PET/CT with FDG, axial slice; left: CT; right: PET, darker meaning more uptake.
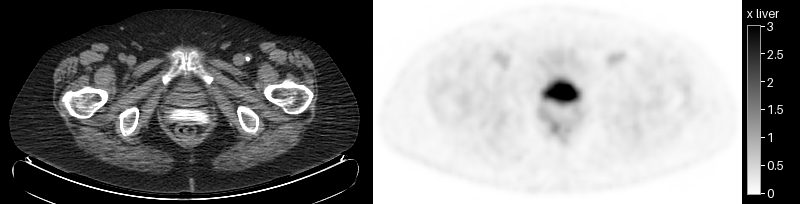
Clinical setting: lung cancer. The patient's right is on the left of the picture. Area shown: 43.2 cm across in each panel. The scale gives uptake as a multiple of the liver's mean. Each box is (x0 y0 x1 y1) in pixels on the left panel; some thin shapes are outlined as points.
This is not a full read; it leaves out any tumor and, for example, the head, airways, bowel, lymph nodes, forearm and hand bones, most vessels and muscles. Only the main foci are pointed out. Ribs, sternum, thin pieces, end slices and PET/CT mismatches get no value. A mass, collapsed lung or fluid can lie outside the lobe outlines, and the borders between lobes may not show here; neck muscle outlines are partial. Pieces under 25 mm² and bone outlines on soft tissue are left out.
The slice passes through the pelvis.
[{"structure": "urinary bladder", "location": "(180 80 192 85)"}, {"structure": "left femoral artery", "location": "(245 54 251 60)"}, {"structure": "right femoral artery", "location": "(118 54 124 60)"}, {"structure": "left femoral vein", "location": "(234 55 244 64)"}, {"structure": "right femoral vein", "location": "(126 56 135 64)"}, {"structure": "left gluteus maximus", "location": "(215 121 305 172)", "uptake": "mean uptake 0.2 times the liver's"}, {"structure": "right gluteus maximus", "location": "(72 126 170 172)", "uptake": "mean uptake 0.2 times the liver's"}, {"structure": "left iliopsoas", "location": "(259 64 277 80)", "uptake": "mean uptake 0.4 times the liver's"}, {"structure": "right iliopsoas", "location": "(95 65 114 86)", "uptake": "mean uptake 0.4 times the liver's"}, {"structure": "left ischium", "location": "(237 106 258 133)", "uptake": "mean uptake 0.4 times the liver's"}, {"structure": "left pubic bone", "location": "(187 51 212 83)"}, {"structure": "right ischium", "location": "(120 108 138 136)", "uptake": "mean uptake 0.5 times the liver's"}, {"structure": "right pubic bone", "location": "(162 50 184 83)"}, {"structure": "left femur", "location": "(264 80 312 113)", "uptake": "mean uptake 0.3 times the liver's"}, {"structure": "right femur", "location": "(63 86 107 118)", "uptake": "mean uptake 0.4 times the liver's"}]
On PET there is increased uptake at (171 81 204 101), in or next to the urinary bladder (peak over 3 x liver, where the scale ends).